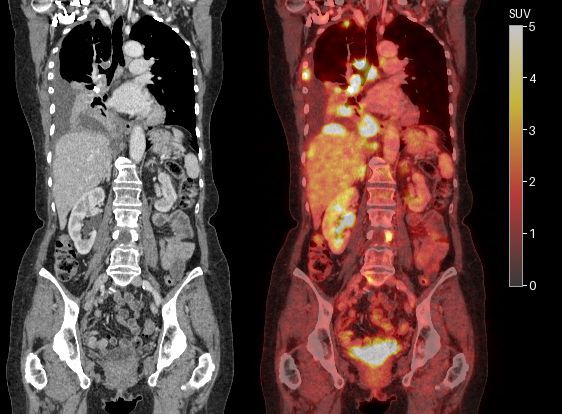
FDG PET/CT, coronal reformat; left: CT; right: fused PET/CT.
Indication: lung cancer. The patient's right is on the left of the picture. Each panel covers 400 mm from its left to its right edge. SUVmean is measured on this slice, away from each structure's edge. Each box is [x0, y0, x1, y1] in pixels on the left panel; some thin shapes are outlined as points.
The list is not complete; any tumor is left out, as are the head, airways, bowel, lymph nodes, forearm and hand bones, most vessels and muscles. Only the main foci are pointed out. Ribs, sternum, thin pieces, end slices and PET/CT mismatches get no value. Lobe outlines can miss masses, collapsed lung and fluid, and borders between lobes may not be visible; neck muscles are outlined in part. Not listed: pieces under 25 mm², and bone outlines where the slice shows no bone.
The plane lies in the middle of the trunk.
Left adrenal gland at [148, 157, 154, 163]. Right adrenal gland at [102, 165, 111, 182]. Urinary bladder at [102, 352, 119, 357]. Left kidney, [154, 172, 176, 212] and [149, 167, 154, 171], SUVmean 2.2. Right kidney [67, 187, 104, 253]: SUVmean 3.2. Liver, [52, 129, 111, 229], SUVmean 2.6 outside the focus. Left lower lobe, [159, 93, 197, 150] and [146, 142, 149, 148], SUVmean 0.6. Left upper lobe, [129, 15, 194, 101], SUVmean 0.5. The right upper lobe is at [59, 24, 111, 83], SUVmean 0.8. Spleen [184, 153, 198, 178] and [176, 142, 184, 150]: SUVmean 2.2. Stomach [151, 129, 179, 154]: SUVmean 2.3. Left thyroid lobe: [123, 0, 126, 5]. The right thyroid lobe is at [111, 0, 114, 8]. The myocardium is at [146, 105, 163, 123], SUVmean 1.6. The left atrium is at [112, 82, 148, 111], SUVmean 1.9. Aorta, [129, 125, 145, 160] and [124, 41, 142, 55], SUVmean 2.0. Left iliac artery: outline 143,280 149,282 151,286 158,292 160,298 158,304 155,302 152,292 143,287. Left iliac vein: [131, 275, 142, 285] and [150, 302, 156, 312]. Right iliac vein outline 101,274 105,274 107,277 95,292 92,304 86,309 84,303 91,293 91,288 96,278: SUVmean 1.8. Portal and splenic vein at [161, 155, 164, 158]. The pulmonary artery is at [130, 59, 146, 73] and [98, 82, 103, 85], SUVmean 1.8. Left gluteus medius, [183, 277, 215, 351], SUVmean 1.0. Right gluteus medius, [26, 277, 52, 352], SUVmean 1.0. The left gluteus minimus is at outline 180,296 184,300 184,316 195,339 195,346 191,345 176,315 176,300, SUVmean 1.1. The right gluteus minimus is at outline 56,294 62,301 62,321 50,339 48,347 45,347 55,326, SUVmean 1.2. The left psoas is at [141, 195, 156, 266] and [151, 277, 156, 286], SUVmean 1.1. The left iliacus is at outline 180,280 181,281 175,291 173,292 172,296 168,300 164,301 166,292. Right psoas outline 110,194 109,210 111,214 109,215 105,237 105,251 97,274 91,280 89,276 91,251 94,248 98,227: SUVmean 1.0. Right iliacus at [65, 290, 78, 300]. Left ilium, acetabulum and ischium, outline 195,267 200,268 201,274 197,274 187,281 180,288 174,300 174,315 178,328 184,335 184,347 169,366 163,367 159,371 156,384 152,386 148,382 148,377 157,370 157,362 159,361 159,346 164,331 162,307, SUVmean 1.0. Right ilium, acetabulum and ischium, outline 42,267 56,279 62,291 78,307 74,331 76,343 78,344 79,366 89,380 85,388 80,386 77,374 54,349 54,337 60,331 65,319 65,301 59,288 48,277 39,274, SUVmean 0.9. Left clavicle: [145, 0, 151, 3]. Right clavicle at [82, 0, 88, 5]. Left femur [181, 353, 213, 389]: SUVmean 0.5. The right femur is at [25, 353, 46, 389], SUVmean 0.5. Right humerus, [32, 0, 51, 11], SUVmean 0.6. The vertebrae (parts of six levels) are at [115, 157, 130, 163] and [114, 165, 140, 182] and [112, 187, 139, 204] and [113, 209, 139, 226] and [112, 230, 117, 238] and [131, 230, 137, 239] and [108, 249, 139, 270] and [107, 269, 139, 286], SUVmean 2.0 outside the focus. The right ribs are at [77, 15, 85, 19] and [63, 28, 69, 33] and [52, 47, 57, 51] and [49, 61, 52, 66] and [48, 72, 51, 78] and [49, 86, 52, 92] and [51, 103, 53, 111] and [49, 124, 53, 133] and [48, 151, 50, 161] and [48, 176, 50, 184] and [51, 202, 54, 210]. Left ribs: [154, 16, 162, 21] and [171, 27, 178, 31] and [185, 41, 189, 44] and [190, 51, 194, 56] and [192, 69, 196, 73] and [194, 84, 197, 90] and [194, 103, 198, 113] and [195, 127, 198, 135] and [199, 148, 201, 158] and [199, 178, 201, 186] and [195, 204, 198, 212].
On PET there is increased uptake at [97, 341, 143, 364], in or next to the urinary bladder (peak above SUV 5, the top of the scale). Increased uptake in or close to the right kidney lies at [78, 204, 89, 211], [78, 213, 100, 232] and [80, 237, 87, 246]; highest among them: peak above SUV 5, the top of the scale.
A focus of increased uptake lies in the chest, right of the midline, at [99, 59, 122, 78]; peak above SUV 5, the top of the scale. There is a focus of increased uptake at the edge of the liver (peak above SUV 5, the top of the scale), at [69, 124, 89, 133]. There is a focus of increased uptake in the lower chest or upper abdomen, right of the midline (peak above SUV 5, the top of the scale), at [105, 114, 123, 136]. Focal uptake in the chest, right of the midline, at [83, 105, 97, 115]: peak above SUV 5, the top of the scale. There is a focus of increased uptake in the chest, right of the midline (peak above SUV 5, the top of the scale), at [91, 74, 107, 93]. Focal uptake in the chest, right of the midline, at [49, 69, 54, 78]: peak above SUV 5, the top of the scale.